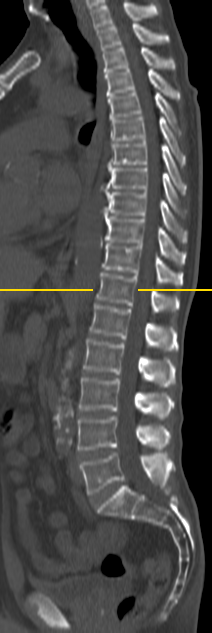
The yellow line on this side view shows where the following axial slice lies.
Level: T12.
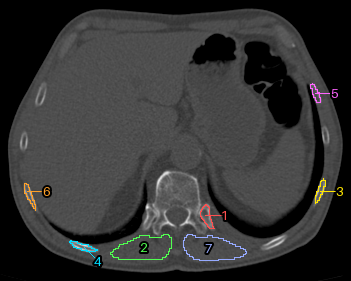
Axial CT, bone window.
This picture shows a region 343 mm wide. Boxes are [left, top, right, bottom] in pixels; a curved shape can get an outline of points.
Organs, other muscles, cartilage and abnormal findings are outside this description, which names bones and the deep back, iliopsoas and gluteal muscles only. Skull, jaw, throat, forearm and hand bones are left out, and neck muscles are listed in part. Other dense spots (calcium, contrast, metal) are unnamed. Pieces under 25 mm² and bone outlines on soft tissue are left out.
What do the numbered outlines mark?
1: left 12th rib
2: right deep back muscles
3: left 10th rib
4: right 11th rib
5: left 8th rib
6: right 10th rib
7: left deep back muscles
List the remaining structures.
T12 vertebra: [152, 171, 206, 234]
Left 9th rib: [323, 126, 328, 143]
Left 11th rib: [261, 235, 286, 248]
Right 8th rib: [35, 81, 46, 105]
Right 9th rib: [19, 131, 26, 148]
Right 12th rib: [142, 204, 154, 229]